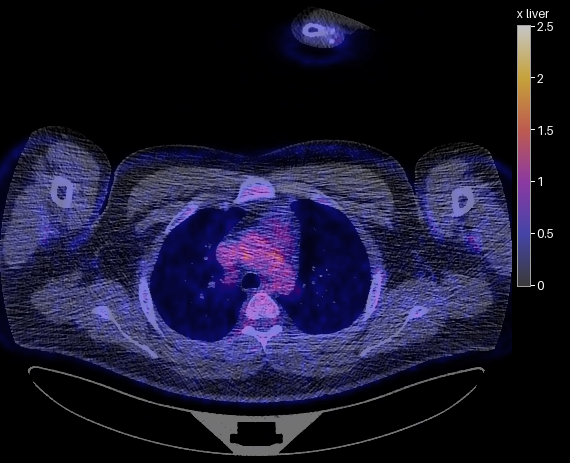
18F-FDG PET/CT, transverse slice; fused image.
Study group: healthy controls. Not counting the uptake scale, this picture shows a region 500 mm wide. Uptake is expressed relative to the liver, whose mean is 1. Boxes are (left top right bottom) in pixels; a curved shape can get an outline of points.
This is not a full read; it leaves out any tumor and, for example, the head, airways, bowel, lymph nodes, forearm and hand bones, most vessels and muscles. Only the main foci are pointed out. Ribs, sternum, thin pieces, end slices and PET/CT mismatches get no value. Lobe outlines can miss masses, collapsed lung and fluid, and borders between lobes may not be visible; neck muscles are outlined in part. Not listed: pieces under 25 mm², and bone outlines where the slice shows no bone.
Thoracic level.
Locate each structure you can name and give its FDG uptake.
| Structure | Location | Uptake |
|---|---|---|
| upper lobe of the left lung | (278 202 367 332) | about 0.3 x liver |
| upper lobe of the right lung | (152 211 244 339) | about 0.3 x liver |
| aorta | (242 240 292 287) | about 0.9 x liver |
| left paraspinal muscles | (269 335 302 362) | about 0.3 x liver |
| right paraspinal muscles | (226 337 259 365) | about 0.4 x liver |
| left humerus | (451 186 473 215) | about 0.3 x liver |
| right humerus | (51 176 72 208) | about 0.3 x liver |
| left scapula | outline 417,305 425,307 427,311 409,319 401,330 389,340 361,354 364,349 394,334 402,326 410,310 | - |
| right scapula | outline 98,306 107,307 123,332 139,344 148,347 156,355 152,355 129,340 113,321 93,312 93,309 | - |
| sternum | (235 177 274 203) | - |
| vertebra | (246 292 279 319) and (243 328 280 347) | about 0.8 x liver |
| right ribs | (167 211 190 230) and (140 278 157 328) | - |
| left rib | (366 272 380 317) | - |